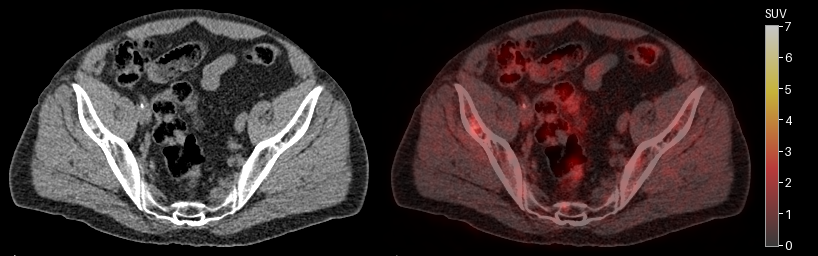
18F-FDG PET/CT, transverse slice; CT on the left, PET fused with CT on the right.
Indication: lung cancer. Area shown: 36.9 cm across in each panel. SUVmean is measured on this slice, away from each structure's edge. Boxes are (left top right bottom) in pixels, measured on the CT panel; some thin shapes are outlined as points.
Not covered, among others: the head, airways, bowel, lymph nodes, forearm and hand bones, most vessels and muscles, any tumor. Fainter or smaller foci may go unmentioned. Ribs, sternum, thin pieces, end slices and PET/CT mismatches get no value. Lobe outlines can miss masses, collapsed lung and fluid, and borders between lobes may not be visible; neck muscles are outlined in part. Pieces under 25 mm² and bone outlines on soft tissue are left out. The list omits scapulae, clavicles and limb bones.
The slice passes through the pelvis.
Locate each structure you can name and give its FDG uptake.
Anatomy and uptake:
- Left iliac artery: (240 111 246 117)
- Right iliac artery: (138 95 148 110)
- Left iliac vein: (234 115 245 131)
- Right iliac vein: (137 111 150 123)
- Left gluteus maximus: outline 330,176 346,176 350,180 346,191 342,191 333,204 318,204 317,208 305,208 304,212 268,216 267,220 255,220 254,225 247,225 246,229 234,229 234,217 242,217 247,209 262,205 268,196 300,192 301,188 317,188; SUVmean 0.6
- Right gluteus maximus: outline 35,159 47,171 54,171 55,176 67,176 76,184 88,184 89,188 96,188 105,196 113,196 114,201 133,205 133,212 142,213 146,225 142,229 130,229 129,225 122,225 121,220 105,216 104,212 93,212 84,204 51,200 51,196 43,195 35,187 35,180 30,179 30,167 35,166; SUVmean 0.5
- Left gluteus medius: (268 109 346 187); SUVmean 0.8
- Right gluteus medius: (35 101 108 183); SUVmean 0.7
- Left gluteus minimus: outline 318,97 329,97 333,101 333,112 325,117 321,137 309,141 300,154 284,158 288,146 292,146 297,138 305,137 305,130 313,121 313,109 318,108; SUVmean 0.9
- Right gluteus minimus: outline 60,88 71,92 75,125 88,134 89,142 96,142 96,154 89,154 84,145 76,145 72,134 64,129 64,122 60,121 60,101 55,100 60,96; SUVmean 1.1
- Left iliopsoas: (247 80 312 137); SUVmean 0.7
- Right iliopsoas: (76 76 133 137); SUVmean 0.8
- Left hip bone: outline 318,86 322,88 307,130 276,158 250,197 238,208 238,181 255,147 280,131; SUVmean 1.1
- Right hip bone: outline 74,84 82,87 103,125 125,141 130,149 139,171 139,200 136,202 124,190 103,149 81,125; SUVmean 1.2
- Sacrum: (141 184 236 225); SUVmean 0.7